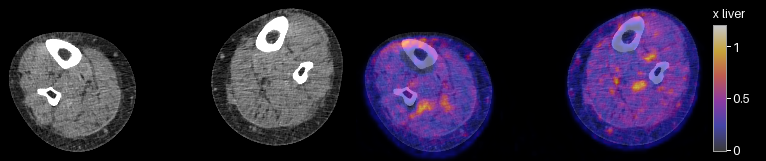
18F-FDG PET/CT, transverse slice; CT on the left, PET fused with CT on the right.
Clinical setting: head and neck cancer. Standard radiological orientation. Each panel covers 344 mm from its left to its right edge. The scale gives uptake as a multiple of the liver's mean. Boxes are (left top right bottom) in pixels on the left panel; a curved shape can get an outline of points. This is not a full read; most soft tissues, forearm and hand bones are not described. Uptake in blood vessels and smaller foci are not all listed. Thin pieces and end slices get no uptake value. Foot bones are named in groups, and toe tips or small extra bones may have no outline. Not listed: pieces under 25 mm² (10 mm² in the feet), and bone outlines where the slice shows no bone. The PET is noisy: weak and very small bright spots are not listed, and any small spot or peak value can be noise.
Lower legs.
Left fibula (292 61 312 84): mean uptake 0.2 times the liver's. Right fibula (38 87 60 105): mean uptake 0.3 times the liver's. The left tibia is at (255 16 288 53), mean uptake 0.2 times the liver's. Right tibia, (45 39 81 68), mean uptake 0.3 times the liver's.